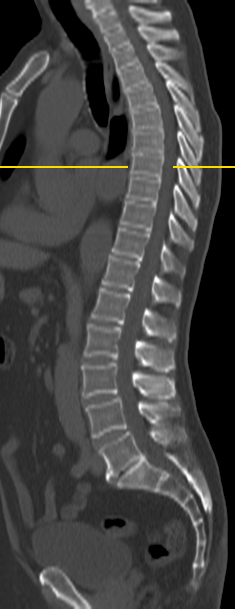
The yellow line on this side view shows where the following axial slice lies.
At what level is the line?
Level: T8.
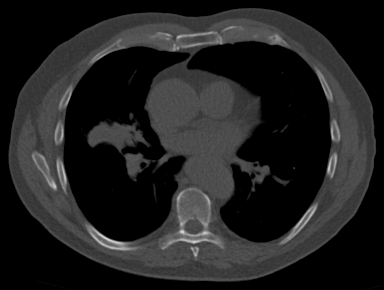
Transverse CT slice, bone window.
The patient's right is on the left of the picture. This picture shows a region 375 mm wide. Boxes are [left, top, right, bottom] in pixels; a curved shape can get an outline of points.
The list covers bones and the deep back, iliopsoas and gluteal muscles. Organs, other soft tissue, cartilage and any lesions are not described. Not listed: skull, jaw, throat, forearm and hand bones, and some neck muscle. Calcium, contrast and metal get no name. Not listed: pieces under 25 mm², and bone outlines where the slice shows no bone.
Part of T7: [190, 246, 198, 256]. T8 vertebra: [159, 189, 224, 248]. Left 4th rib at [269, 35, 287, 46]. The left 5th rib is at [317, 70, 332, 101]. Left 6th rib at [331, 120, 339, 142]. Left 7th rib: [327, 153, 336, 178]. The left 8th rib is at [280, 204, 316, 243]. The right 4th rib is at [89, 40, 123, 63]. Right 5th rib: [60, 86, 72, 109]. Right 6th rib: [55, 123, 63, 145]. Right 7th rib at [57, 159, 66, 193]. The right 8th rib is at outline 86,224 110,240 123,244 143,240 145,245 138,248 110,248 101,244 91,234. Sternum at [176, 31, 217, 48]. Right scapula: outline 34,152 44,157 54,180 55,189 48,184 36,166 32,158. The left deep back muscles are at [201, 244, 246, 263]. The right deep back muscles are at [144, 244, 189, 263].